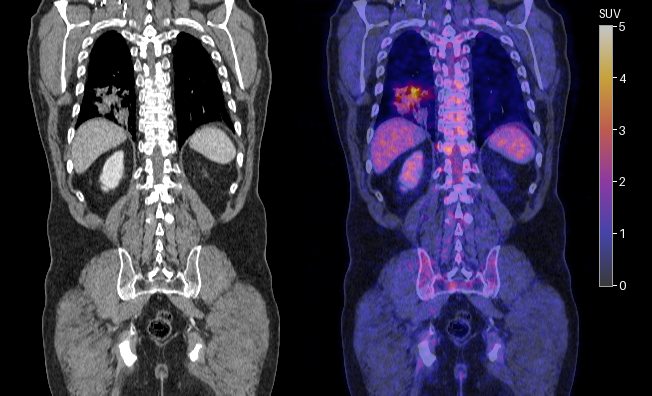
[18F]FDG PET/CT, coronal slice; left: CT; right: fused PET/CT.
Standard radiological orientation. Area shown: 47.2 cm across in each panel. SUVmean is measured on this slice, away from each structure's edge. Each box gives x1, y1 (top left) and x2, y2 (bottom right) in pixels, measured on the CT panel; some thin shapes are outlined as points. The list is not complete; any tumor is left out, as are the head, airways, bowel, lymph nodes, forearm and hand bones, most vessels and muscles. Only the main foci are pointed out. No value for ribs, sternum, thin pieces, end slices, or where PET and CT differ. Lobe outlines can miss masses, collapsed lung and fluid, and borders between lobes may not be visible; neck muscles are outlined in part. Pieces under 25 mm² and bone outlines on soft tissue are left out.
The plane lies in the back part of the trunk.
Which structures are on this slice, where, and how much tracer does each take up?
The right kidney is at x1=100 y1=150 x2=123 y2=190, SUVmean 2.2. Liver x1=71 y1=120 x2=126 y2=174: SUVmean 2.0. Left lower lobe, x1=173 y1=47 x2=233 y2=147, SUVmean 0.7. Right lower lobe outline 129,53 128,57 132,64 130,67 132,69 133,85 126,85 125,87 124,83 115,82 114,80 107,80 103,85 100,82 94,83 88,91 94,94 91,104 99,115 87,117 76,127 82,98 84,97 84,88 89,80 88,68 120,60 and outline 129,99 134,99 133,121 127,123 125,127 129,128 134,124 134,136 126,128 115,123 127,122 129,114 133,113 and x1=106 y1=114 x2=111 y2=119: SUVmean 0.7. Left upper lobe at x1=176 y1=32 x2=207 y2=55. Right upper lobe x1=88 y1=30 x2=128 y2=67: SUVmean 0.7. Spleen x1=189 y1=128 x2=235 y2=164: SUVmean 1.9. The left deep back muscles are at x1=164 y1=195 x2=198 y2=264 and x1=152 y1=0 x2=171 y2=29, SUVmean 0.9. Right deep back muscles x1=123 y1=201 x2=154 y2=269 and x1=126 y1=0 x2=146 y2=29: SUVmean 0.9. Left gluteus maximus x1=204 y1=285 x2=265 y2=395: SUVmean 0.6. Right gluteus maximus, x1=57 y1=291 x2=110 y2=395, SUVmean 0.7. The left gluteus medius is at x1=199 y1=246 x2=232 y2=297, SUVmean 0.7. Right gluteus medius, x1=81 y1=248 x2=118 y2=303, SUVmean 0.9. Left ilium, x1=184 y1=246 x2=200 y2=296, SUVmean 1.5. Left ischium: x1=189 y1=342 x2=201 y2=361. Right ilium, x1=117 y1=248 x2=133 y2=299, SUVmean 1.7. The right ischium is at x1=118 y1=338 x2=135 y2=365, SUVmean 1.0. Right hip bone at x1=129 y1=328 x2=133 y2=335. The sacrum is at x1=131 y1=267 x2=189 y2=297, SUVmean 1.4. The left scapula is at outline 225,0 232,0 226,29 232,41 240,73 241,87 236,74 235,58 227,32 218,25 206,23 209,21 213,24 224,22 226,16. Right scapula outline 57,0 65,0 66,2 65,14 68,23 80,24 88,21 88,23 80,27 79,25 78,27 72,27 65,39 63,91 61,83 62,53 67,26 55,5: SUVmean 0.9. Vertebrae (parts of 17 levels), x1=147 y1=2 x2=150 y2=8 and x1=147 y1=13 x2=151 y2=22 and x1=164 y1=19 x2=168 y2=25 and x1=129 y1=21 x2=135 y2=27 and x1=143 y1=26 x2=156 y2=35 and x1=151 y1=32 x2=166 y2=46 and x1=133 y1=34 x2=147 y2=48 and x1=154 y1=45 x2=160 y2=55 and x1=140 y1=47 x2=146 y2=57 and x1=144 y1=64 x2=148 y2=78 and x1=154 y1=64 x2=163 y2=78 and x1=143 y1=79 x2=165 y2=93 and x1=144 y1=94 x2=166 y2=108 and x1=143 y1=111 x2=167 y2=123 and x1=145 y1=126 x2=168 y2=140 and x1=158 y1=141 x2=169 y2=157 and x1=144 y1=143 x2=155 y2=155 and x1=145 y1=160 x2=151 y2=174 and x1=164 y1=160 x2=171 y2=172 and x1=136 y1=176 x2=151 y2=189 and x1=149 y1=176 x2=180 y2=202 and x1=168 y1=195 x2=172 y2=202 and x1=145 y1=197 x2=148 y2=204 and x1=156 y1=203 x2=169 y2=220 and x1=170 y1=216 x2=172 y2=222 and x1=156 y1=223 x2=163 y2=234 and x1=156 y1=240 x2=161 y2=250 and x1=156 y1=253 x2=160 y2=262, SUVmean 2.0. The right ribs are at outline 114,19 119,19 120,21 124,19 125,23 123,25 104,25 91,33 95,24 102,23 103,21 113,21 and x1=122 y1=30 x2=132 y2=40 and x1=82 y1=38 x2=91 y2=48 and x1=131 y1=47 x2=137 y2=55 and x1=78 y1=53 x2=86 y2=61 and x1=134 y1=58 x2=141 y2=72 and x1=77 y1=68 x2=83 y2=78 and x1=136 y1=73 x2=143 y2=87 and x1=76 y1=84 x2=83 y2=95 and x1=139 y1=90 x2=143 y2=102 and x1=72 y1=105 x2=78 y2=117 and x1=139 y1=105 x2=143 y2=115 and x1=139 y1=118 x2=143 y2=130 and x1=68 y1=128 x2=72 y2=144 and x1=139 y1=141 x2=143 y2=151 and x1=67 y1=161 x2=71 y2=172 and x1=134 y1=169 x2=141 y2=177 and x1=76 y1=191 x2=81 y2=200. Left ribs: outline 177,19 189,19 190,21 199,24 203,31 200,31 199,29 196,29 193,25 188,25 187,23 176,23 175,21 and x1=167 y1=30 x2=177 y2=38 and x1=202 y1=36 x2=213 y2=46 and x1=162 y1=45 x2=169 y2=53 and x1=211 y1=53 x2=219 y2=61 and x1=162 y1=58 x2=168 y2=68 and x1=219 y1=68 x2=226 y2=78 and x1=164 y1=73 x2=168 y2=83 and x1=223 y1=83 x2=229 y2=93 and x1=166 y1=90 x2=169 y2=97 and x1=228 y1=99 x2=235 y2=112 and x1=167 y1=105 x2=171 y2=112 and x1=168 y1=120 x2=172 y2=128 and x1=235 y1=122 x2=240 y2=134 and x1=170 y1=141 x2=175 y2=153 and x1=238 y1=154 x2=241 y2=166 and x1=173 y1=165 x2=179 y2=172 and x1=230 y1=184 x2=236 y2=192.
Focal uptake in the chest, right of the midline, at x1=109 y1=86 x2=121 y2=98: peak SUV 4.1 in this picture.